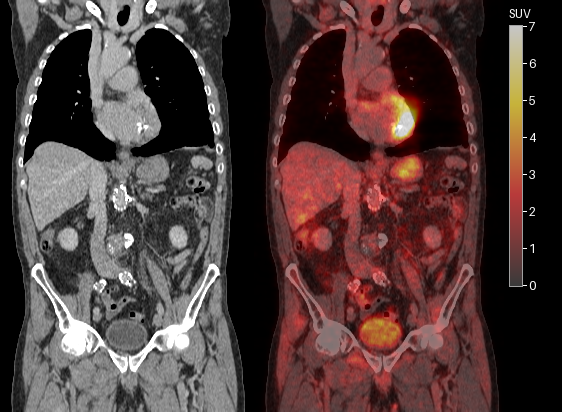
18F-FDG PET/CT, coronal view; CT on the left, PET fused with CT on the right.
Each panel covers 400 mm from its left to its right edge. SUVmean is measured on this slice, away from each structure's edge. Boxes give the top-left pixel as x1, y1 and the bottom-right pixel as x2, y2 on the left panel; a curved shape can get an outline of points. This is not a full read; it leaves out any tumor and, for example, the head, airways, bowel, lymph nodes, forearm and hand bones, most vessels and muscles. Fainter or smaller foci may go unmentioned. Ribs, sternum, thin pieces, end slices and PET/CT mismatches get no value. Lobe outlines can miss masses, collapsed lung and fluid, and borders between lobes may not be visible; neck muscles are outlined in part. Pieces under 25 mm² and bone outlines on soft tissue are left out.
The plane lies in the middle of the trunk.
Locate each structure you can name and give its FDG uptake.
The left adrenal gland is at x1=136 y1=185 x2=149 y2=198. The urinary bladder is at x1=106 y1=318 x2=146 y2=349, peak SUV 4.8 in this picture. The left kidney is at x1=168 y1=225 x2=186 y2=248, SUVmean 1.7. The right kidney is at x1=56 y1=227 x2=77 y2=250. Liver x1=26 y1=142 x2=92 y2=229: SUVmean 2.0. The left lower lobe is at x1=131 y1=118 x2=212 y2=156, SUVmean 0.3. The right lower lobe is at x1=23 y1=122 x2=115 y2=162, SUVmean 0.3. The right middle lobe is at x1=29 y1=94 x2=91 y2=132, SUVmean 0.4. Left upper lobe, x1=136 y1=28 x2=208 y2=128, SUVmean 0.4. Right upper lobe, x1=37 y1=30 x2=90 y2=96, SUVmean 0.4. The pancreas is at x1=156 y1=185 x2=163 y2=190. Spleen, x1=190 y1=155 x2=212 y2=169, SUVmean 1.2. Stomach x1=136 y1=155 x2=168 y2=183: SUVmean 3.4. Left thyroid lobe x1=123 y1=2 x2=138 y2=33: SUVmean 1.3. The right thyroid lobe is at x1=108 y1=0 x2=122 y2=31, SUVmean 1.3. Myocardium, x1=136 y1=109 x2=163 y2=143, SUVmean 6.5. The left atrium is at x1=99 y1=101 x2=141 y2=139, SUVmean 1.9. The right atrium is at x1=96 y1=122 x2=111 y2=138, SUVmean 1.0. The left ventricle is at x1=138 y1=114 x2=149 y2=136. Aorta, x1=100 y1=47 x2=130 y2=78 and x1=113 y1=185 x2=127 y2=209 and x1=108 y1=242 x2=118 y2=252, SUVmean 1.3. The left iliac artery is at x1=119 y1=272 x2=135 y2=284, SUVmean 1.8. The left external iliac artery is at x1=156 y1=302 x2=163 y2=314. Right iliac artery, x1=94 y1=279 x2=104 y2=291 and x1=93 y1=307 x2=99 y2=312, SUVmean 2.0. Left common iliac vein, x1=106 y1=264 x2=124 y2=278, SUVmean 1.4. Left external iliac or femoral vein x1=153 y1=313 x2=162 y2=325: SUVmean 1.0. Right common iliac vein at x1=98 y1=266 x2=108 y2=274. Right iliac vein at x1=92 y1=313 x2=100 y2=321. Inferior vena cava x1=89 y1=161 x2=109 y2=265 and x1=109 y1=135 x2=114 y2=139: SUVmean 1.6. Portal and splenic vein: x1=148 y1=187 x2=158 y2=192. The pulmonary artery is at x1=107 y1=67 x2=135 y2=91, SUVmean 1.5. Left gluteus medius, x1=211 y1=283 x2=221 y2=325, SUVmean 0.9. Right gluteus medius, x1=30 y1=292 x2=41 y2=330, SUVmean 1.3. The left gluteus minimus is at x1=199 y1=292 x2=212 y2=327, SUVmean 0.7. Right gluteus minimus, x1=39 y1=287 x2=53 y2=332, SUVmean 1.6. The left iliopsoas is at outline 149,260 158,266 162,273 171,300 177,298 180,294 189,292 195,286 201,273 204,272 198,291 187,303 184,314 171,323 164,323 164,302 152,280 and x1=183 y1=343 x2=202 y2=364, SUVmean 1.2. Right iliopsoas x1=51 y1=273 x2=91 y2=321 and x1=50 y1=350 x2=67 y2=368: SUVmean 0.8. Left ilium, acetabulum and pubic bone, outline 209,264 216,266 218,274 215,275 214,280 203,294 193,325 187,329 186,327 178,329 170,347 159,349 154,345 139,363 137,370 131,372 130,356 137,354 148,345 155,331 163,330 171,324 182,323 186,309 201,286, SUVmean 0.9. Right ilium and acetabulum outline 37,262 41,264 46,282 53,290 53,293 65,305 71,317 79,322 88,324 98,333 104,345 94,351 87,351 87,345 84,347 83,341 78,336 66,334 60,330 59,318 54,310 53,302 31,272: SUVmean 0.8. Right pubic bone, x1=108 y1=350 x2=126 y2=372, SUVmean 1.1. Left clavicle x1=145 y1=0 x2=155 y2=12: SUVmean 1.5. Right clavicle x1=86 y1=2 x2=99 y2=16: SUVmean 1.0. Left femur at x1=174 y1=333 x2=188 y2=349. The right femur is at x1=61 y1=331 x2=85 y2=355, SUVmean 0.5. Right humerus at x1=39 y1=0 x2=45 y2=3. The vertebrae (parts of two levels) are at x1=124 y1=234 x2=130 y2=237 and x1=125 y1=238 x2=132 y2=246. Right ribs at x1=76 y1=24 x2=89 y2=29 and x1=59 y1=34 x2=67 y2=38 and x1=46 y1=45 x2=53 y2=51 and x1=40 y1=60 x2=45 y2=68 and x1=35 y1=77 x2=41 y2=85 and x1=29 y1=96 x2=36 y2=104 and x1=25 y1=114 x2=30 y2=124 and x1=20 y1=137 x2=24 y2=145 and x1=19 y1=157 x2=22 y2=166. The left ribs are at x1=155 y1=24 x2=166 y2=29 and x1=175 y1=36 x2=182 y2=42 and x1=190 y1=49 x2=196 y2=57 and x1=199 y1=67 x2=204 y2=76 and x1=204 y1=86 x2=210 y2=95 and x1=208 y1=103 x2=214 y2=113 and x1=213 y1=122 x2=218 y2=134 and x1=216 y1=144 x2=221 y2=153 and x1=218 y1=163 x2=222 y2=171.
Increased uptake in or close to the urinary bladder lies at x1=109 y1=324 x2=116 y2=329, x1=122 y1=320 x2=129 y2=325 and x1=138 y1=331 x2=141 y2=336; highest among them: peak SUV 4.8 in this picture.
A focus of increased uptake lies in the lower neck, near the midline, next to the left thyroid lobe, at x1=127 y1=0 x2=130 y2=3; peak SUV 2.9 in this picture.